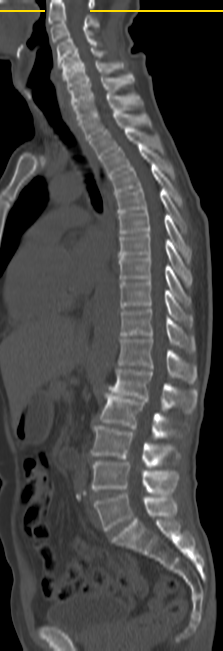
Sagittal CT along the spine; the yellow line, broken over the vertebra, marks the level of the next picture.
Level: C2.
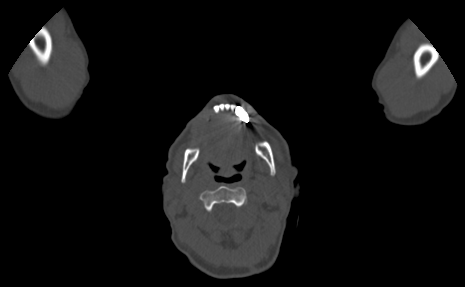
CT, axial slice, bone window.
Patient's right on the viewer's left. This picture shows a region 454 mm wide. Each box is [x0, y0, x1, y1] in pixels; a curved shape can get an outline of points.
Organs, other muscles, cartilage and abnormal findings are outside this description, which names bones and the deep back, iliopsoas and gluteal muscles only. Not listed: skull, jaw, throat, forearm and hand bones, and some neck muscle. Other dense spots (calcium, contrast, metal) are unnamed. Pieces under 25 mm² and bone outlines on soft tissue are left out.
| Structure | Location |
|---|---|
| C2 vertebra | [200, 186, 245, 210] |
| left humerus | [413, 43, 438, 79] |
| right humerus | [30, 29, 52, 66] |